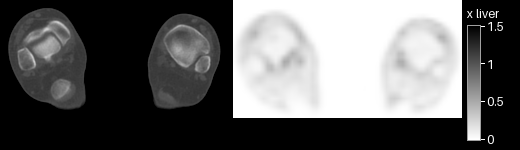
FDG PET/CT, transverse slice (bone window); left: CT; right: PET, darker meaning more uptake.
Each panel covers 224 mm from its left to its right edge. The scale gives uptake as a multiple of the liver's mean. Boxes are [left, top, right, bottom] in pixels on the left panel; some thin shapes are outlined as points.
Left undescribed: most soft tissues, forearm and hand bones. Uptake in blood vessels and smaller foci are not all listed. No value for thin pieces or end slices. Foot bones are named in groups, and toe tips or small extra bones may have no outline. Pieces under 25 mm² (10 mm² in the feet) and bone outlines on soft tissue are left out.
The slice passes through the ankles or feet.
| Structure | Location | Uptake |
|---|---|---|
| left fibula | [194, 55, 210, 72] | mean uptake 0.2 times the liver's |
| right fibula | [18, 46, 36, 70] | mean uptake 0.2 times the liver's |
| left tibia | [163, 24, 209, 67] | mean uptake 0.1 times the liver's |
| right tibia | [23, 20, 70, 47] | mean uptake 0.3 times the liver's |
| right tarsal bones | [29, 33, 62, 63] and [52, 79, 72, 99] | mean uptake 0.1 times the liver's |